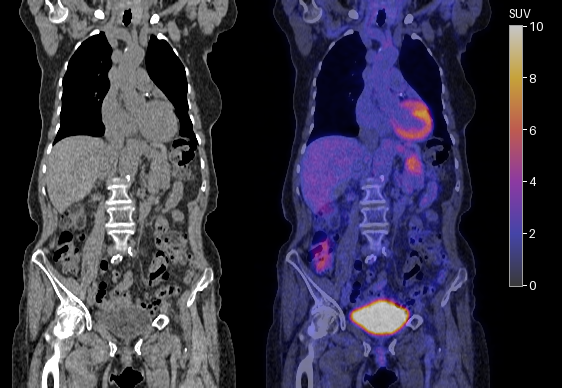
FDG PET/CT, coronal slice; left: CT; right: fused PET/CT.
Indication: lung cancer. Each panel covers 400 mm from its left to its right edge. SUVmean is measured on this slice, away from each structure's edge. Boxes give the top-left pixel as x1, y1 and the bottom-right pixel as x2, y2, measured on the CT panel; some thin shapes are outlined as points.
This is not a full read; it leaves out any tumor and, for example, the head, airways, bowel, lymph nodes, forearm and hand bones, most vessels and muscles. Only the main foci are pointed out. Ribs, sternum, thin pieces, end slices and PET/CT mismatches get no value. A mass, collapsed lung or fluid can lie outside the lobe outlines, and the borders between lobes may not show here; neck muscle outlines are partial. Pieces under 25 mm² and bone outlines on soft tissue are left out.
The plane lies in the middle of the trunk.
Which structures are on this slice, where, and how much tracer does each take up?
[{"structure": "left adrenal", "location": "x1=140 y1=169 x2=144 y2=185"}, {"structure": "right adrenal", "location": "x1=96 y1=182 x2=99 y2=185"}, {"structure": "bladder", "location": "x1=95 y1=300 x2=151 y2=336", "uptake": "peak above the display maximum of SUV 10"}, {"structure": "liver", "location": "x1=46 y1=137 x2=106 y2=211 and x1=158 y1=146 x2=163 y2=149", "uptake": "mean SUV 2.6"}, {"structure": "lower lobe of the left lung", "location": "x1=188 y1=135 x2=196 y2=141"}, {"structure": "lower lobe of the right lung", "location": "x1=53 y1=116 x2=103 y2=143", "uptake": "mean SUV 0.5, well below the liver"}, {"structure": "middle lobe of the right lung", "location": "x1=60 y1=82 x2=108 y2=119", "uptake": "mean SUV 0.5, well below the liver"}, {"structure": "upper lobe of the left lung", "location": "x1=145 y1=36 x2=193 y2=136", "uptake": "mean SUV 0.6, well below the liver"}, {"structure": "upper lobe of the right lung", "location": "x1=62 y1=32 x2=111 y2=85", "uptake": "mean SUV 0.6, well below the liver"}, {"structure": "pancreas", "location": "x1=147 y1=174 x2=156 y2=190", "uptake": "mean SUV 2.4, similar to the liver"}, {"structure": "stomach with its contents", "location": "x1=142 y1=148 x2=169 y2=186", "uptake": "mean SUV 3.9, above the liver"}, {"structure": "left lobe of the thyroid", "location": "x1=131 y1=0 x2=140 y2=23"}, {"structure": "right lobe of the thyroid", "location": "x1=119 y1=2 x2=122 y2=23"}, {"structure": "heart muscle", "location": "outline 149,99 165,99 171,103 176,116 176,132 170,140 147,140 140,134 137,124 145,133 153,137 164,137 172,128 171,116 167,107 164,104 147,104", "uptake": "mean SUV 4.5, above the liver"}, {"structure": "right atrium", "location": "x1=101 y1=92 x2=132 y2=134", "uptake": "mean SUV 2.0, below the liver"}, {"structure": "left ventricle", "location": "x1=134 y1=103 x2=171 y2=136", "uptake": "mean SUV 3.4, above the liver"}, {"structure": "aorta", "location": "x1=118 y1=47 x2=143 y2=110 and x1=118 y1=144 x2=138 y2=181", "uptake": "mean SUV 2.1, below the liver"}, {"structure": "left common iliac artery", "location": "x1=128 y1=247 x2=136 y2=256"}, {"structure": "left external iliac or femoral artery", "location": "x1=163 y1=300 x2=168 y2=306"}, {"structure": "right iliac artery", "location": "x1=111 y1=255 x2=121 y2=263 and x1=87 y1=287 x2=92 y2=295"}, {"structure": "left external iliac or femoral vein", "location": "x1=160 y1=304 x2=166 y2=314"}, {"structure": "left common iliac vein", "location": "x1=119 y1=249 x2=126 y2=254"}, {"structure": "right external iliac vein", "location": "x1=86 y1=296 x2=93 y2=305"}, {"structure": "right common iliac vein", "location": "x1=107 y1=249 x2=115 y2=254"}, {"structure": "IVC", "location": "x1=97 y1=127 x2=123 y2=179", "uptake": "mean SUV 1.7, below the liver"}, {"structure": "pulmonary artery", "location": "x1=133 y1=69 x2=149 y2=89", "uptake": "mean SUV 1.8, below the liver"}, {"structure": "right gluteus medius", "location": "x1=27 y1=266 x2=43 y2=325", "uptake": "mean SUV 0.9"}, {"structure": "right gluteus minimus", "location": "x1=41 y1=270 x2=55 y2=323", "uptake": "mean SUV 1.0"}, {"structure": "left iliopsoas muscle", "location": "x1=177 y1=279 x2=197 y2=335", "uptake": "mean SUV 1.0"}, {"structure": "right iliopsoas muscle", "location": "outline 98,204 100,204 103,212 103,243 94,276 85,287 82,299 79,299 51,273 49,266 52,266 62,276 72,277 73,279 79,278 81,275 83,247 93,226 and x1=60 y1=345 x2=64 y2=353", "uptake": "mean SUV 1.3"}, {"structure": "left pelvic bone", "location": "outline 205,268 210,268 212,278 202,290 195,291 193,301 188,306 189,294 196,288", "uptake": "mean SUV 1.0"}, {"structure": "left superior pubic ramus", "location": "x1=152 y1=313 x2=168 y2=329", "uptake": "mean SUV 1.2"}, {"structure": "left pubis", "location": "x1=134 y1=339 x2=141 y2=353"}, {"structure": "right iliac bone and acetabulum", "location": "outline 37,249 41,249 45,265 48,266 50,273 85,306 90,319 90,329 87,329 86,321 83,318 79,318 77,314 73,312 60,314 58,312 57,309 61,300 55,291 53,283 39,264 32,260 32,253", "uptake": "mean SUV 1.2"}, {"structure": "right pubis", "location": "x1=109 y1=341 x2=115 y2=355"}, {"structure": "left clavicle", "location": "x1=150 y1=13 x2=157 y2=23"}, {"structure": "right clavicle", "location": "x1=95 y1=9 x2=103 y2=18"}, {"structure": "right femur", "location": "outline 67,309 77,311 80,315 83,322 82,331 80,333 75,331 59,343 57,362 58,387 42,387 43,367 54,353 56,337 54,336 53,328 57,323 58,315 61,315 and x1=46 y1=334 x2=49 y2=340", "uptake": "mean SUV 0.8"}, {"structure": "right humerus", "location": "x1=45 y1=0 x2=67 y2=23", "uptake": "mean SUV 0.7"}, {"structure": "vertebrae (parts of three levels)", "location": "x1=106 y1=186 x2=129 y2=203 and x1=106 y1=206 x2=133 y2=226 and x1=108 y1=231 x2=132 y2=248", "uptake": "mean SUV 1.8"}, {"structure": "right ribs", "location": "x1=90 y1=30 x2=97 y2=35 and x1=75 y1=41 x2=80 y2=50 and x1=64 y1=62 x2=66 y2=70 and x1=59 y1=79 x2=61 y2=85 and x1=59 y1=92 x2=61 y2=98 and x1=57 y1=107 x2=60 y2=113 and x1=55 y1=124 x2=58 y2=134 and x1=46 y1=144 x2=50 y2=153 and x1=42 y1=165 x2=45 y2=171 and x1=42 y1=187 x2=44 y2=194"}, {"structure": "left ribs", "location": "x1=157 y1=34 x2=167 y2=40 and x1=173 y1=49 x2=176 y2=53 and x1=185 y1=67 x2=187 y2=74 and x1=188 y1=99 x2=190 y2=108 and x1=189 y1=114 x2=193 y2=123 and x1=196 y1=135 x2=199 y2=143 and x1=201 y1=159 x2=203 y2=168 and x1=201 y1=182 x2=205 y2=190"}]
There is also increased uptake at x1=61 y1=242 x2=74 y2=269 (SUV up to 5.4 here), outside the named organs.